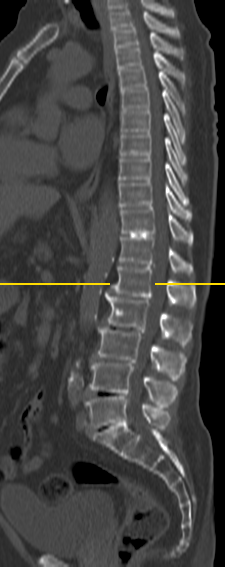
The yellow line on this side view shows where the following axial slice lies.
The line runs through the body of L1.
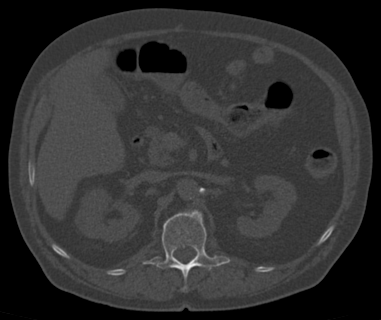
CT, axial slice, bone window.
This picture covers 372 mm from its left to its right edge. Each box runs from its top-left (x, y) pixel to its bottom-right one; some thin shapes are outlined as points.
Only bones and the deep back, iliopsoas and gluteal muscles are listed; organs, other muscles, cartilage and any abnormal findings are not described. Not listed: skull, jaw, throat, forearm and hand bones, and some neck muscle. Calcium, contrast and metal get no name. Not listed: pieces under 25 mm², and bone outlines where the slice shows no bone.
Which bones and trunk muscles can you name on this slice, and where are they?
[{"structure": "L1 vertebra", "location": "outline (187, 210) (201, 215) (206, 231) (203, 246) (206, 255) (224, 256) (229, 261) (210, 269) (193, 266) (187, 271) (185, 282) (184, 274) (177, 267) (159, 267) (144, 262) (153, 257) (157, 257) (159, 262) (165, 261) (167, 256) (162, 244) (164, 222)"}, {"structure": "left 11th rib", "location": "(318, 225) to (334, 244)"}, {"structure": "left 12th rib", "location": "(256, 267) to (274, 270)"}, {"structure": "right 10th rib", "location": "(28, 160) to (33, 184)"}, {"structure": "right 11th rib", "location": "(51, 243) to (69, 256)"}, {"structure": "right 12th rib", "location": "(107, 270) to (124, 275)"}, {"structure": "left deep back muscles", "location": "(191, 265) to (263, 296)"}, {"structure": "right deep back muscles", "location": "(97, 268) to (180, 298)"}]